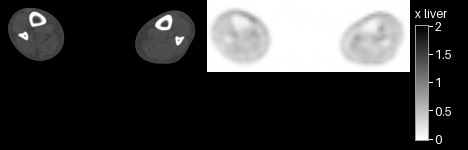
18F-FDG PET/CT, transverse slice (bone window); CT on the left, PET in inverted gray scale on the right.
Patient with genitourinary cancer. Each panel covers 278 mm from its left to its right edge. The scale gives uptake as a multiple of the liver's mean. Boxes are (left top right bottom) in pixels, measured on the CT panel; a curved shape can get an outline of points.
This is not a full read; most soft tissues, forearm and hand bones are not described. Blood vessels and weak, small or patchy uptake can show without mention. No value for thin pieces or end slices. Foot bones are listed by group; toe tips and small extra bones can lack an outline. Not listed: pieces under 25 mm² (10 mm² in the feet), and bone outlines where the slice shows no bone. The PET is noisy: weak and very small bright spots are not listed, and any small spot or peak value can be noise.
The slice passes through the lower legs.
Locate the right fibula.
At (18 31 28 40).
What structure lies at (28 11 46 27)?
Right tibia, mean uptake 0.3 times the liver's.
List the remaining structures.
Left tibia: (155 14 172 30); mean uptake 0.2 times the liver's
Left fibula: (175 36 184 45)